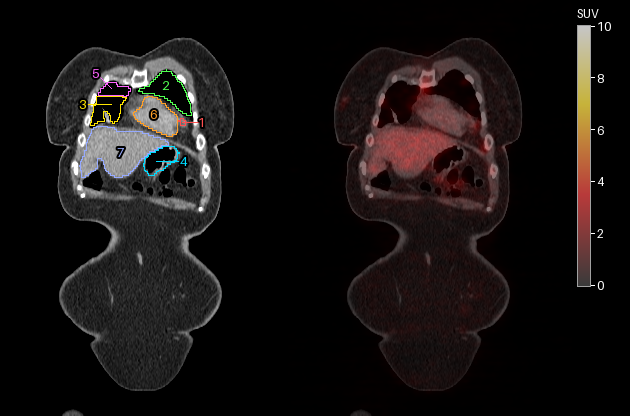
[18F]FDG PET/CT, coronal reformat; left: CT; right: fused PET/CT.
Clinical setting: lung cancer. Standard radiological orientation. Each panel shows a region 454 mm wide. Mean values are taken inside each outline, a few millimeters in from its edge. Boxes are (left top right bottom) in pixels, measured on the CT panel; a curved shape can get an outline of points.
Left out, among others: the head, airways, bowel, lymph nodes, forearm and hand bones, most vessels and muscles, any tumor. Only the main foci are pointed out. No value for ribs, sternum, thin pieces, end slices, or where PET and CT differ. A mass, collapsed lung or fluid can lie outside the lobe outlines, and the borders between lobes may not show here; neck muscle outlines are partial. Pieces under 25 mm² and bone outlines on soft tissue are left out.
The plane lies in the front part of the trunk.
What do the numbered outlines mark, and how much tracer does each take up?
1: myocardium
2: left upper lobe, SUVmean 0.4
3: right middle lobe, SUVmean 0.5
4: stomach, SUVmean 0.6
5: right upper lobe
6: right ventricle, SUVmean 1.2
7: liver, SUVmean 2.0
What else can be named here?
Sternum: (131 69 146 87)
Right ribs: (103 77 108 81) and (90 94 95 106) and (84 116 89 125) and (78 135 83 145) and (71 161 76 171)
Left ribs: (178 75 185 83) and (188 92 193 102) and (194 112 197 125) and (197 135 205 149) and (203 163 208 177)